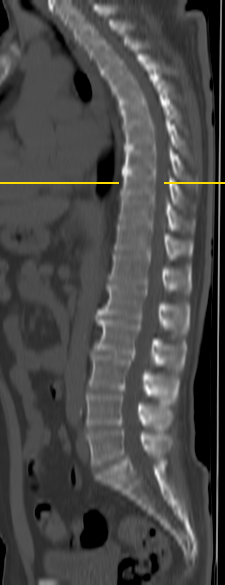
Sagittal CT along the spine; the yellow line, broken over the vertebra, marks the level of the next picture.
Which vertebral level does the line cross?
The slice is at T9.
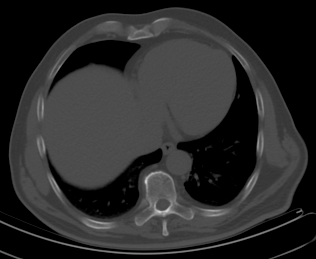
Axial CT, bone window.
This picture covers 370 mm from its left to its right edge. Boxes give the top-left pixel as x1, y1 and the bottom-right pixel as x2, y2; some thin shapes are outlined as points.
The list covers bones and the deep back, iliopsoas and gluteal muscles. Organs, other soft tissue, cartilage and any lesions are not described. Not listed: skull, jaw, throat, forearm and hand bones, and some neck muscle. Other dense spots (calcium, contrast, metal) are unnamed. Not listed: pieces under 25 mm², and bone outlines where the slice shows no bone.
[{"structure": "part of T8", "location": "x1=163 y1=221 x2=167 y2=235"}, {"structure": "T9", "location": "x1=135 y1=171 x2=193 y2=225"}, {"structure": "left rib 5", "location": "x1=230 y1=47 x2=248 y2=70"}, {"structure": "left rib 6", "location": "x1=256 y1=91 x2=263 y2=117"}, {"structure": "left rib 7", "location": "x1=257 y1=132 x2=263 y2=156"}, {"structure": "left rib 8", "location": "x1=242 y1=172 x2=258 y2=200"}, {"structure": "left rib 9", "location": "x1=190 y1=207 x2=226 y2=216"}, {"structure": "right rib 5", "location": "x1=49 y1=55 x2=65 y2=78"}, {"structure": "right rib 6", "location": "x1=37 y1=97 x2=43 y2=120"}, {"structure": "right rib 7", "location": "x1=37 y1=136 x2=44 y2=156"}, {"structure": "right rib 8", "location": "x1=48 y1=174 x2=63 y2=202"}, {"structure": "right rib 9", "location": "x1=83 y1=218 x2=115 y2=228 and x1=141 y1=200 x2=146 y2=207"}, {"structure": "sternum", "location": "x1=128 y1=26 x2=152 y2=39"}, {"structure": "left paraspinal muscles", "location": "x1=168 y1=217 x2=209 y2=232"}, {"structure": "right paraspinal muscles", "location": "x1=124 y1=219 x2=160 y2=235"}]